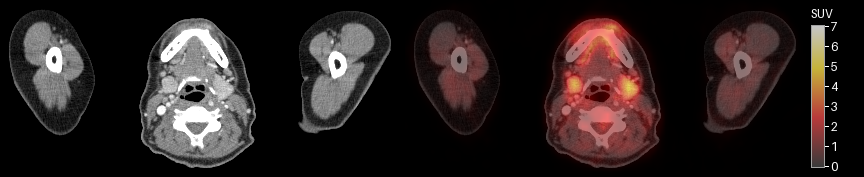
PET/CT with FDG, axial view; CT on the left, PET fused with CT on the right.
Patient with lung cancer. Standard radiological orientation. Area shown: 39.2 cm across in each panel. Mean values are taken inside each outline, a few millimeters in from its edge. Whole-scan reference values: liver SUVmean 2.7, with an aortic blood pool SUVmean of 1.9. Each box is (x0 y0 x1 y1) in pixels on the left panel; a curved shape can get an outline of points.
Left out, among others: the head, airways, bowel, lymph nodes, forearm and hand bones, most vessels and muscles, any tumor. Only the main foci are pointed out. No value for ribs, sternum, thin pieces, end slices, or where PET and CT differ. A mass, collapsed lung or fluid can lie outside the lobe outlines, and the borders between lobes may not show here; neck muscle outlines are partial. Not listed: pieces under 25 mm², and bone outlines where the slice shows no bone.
Level of the middle cervical spine.
On this slice:
- Left humerus: (329 51 346 78); SUVmean 0.5
- Right humerus: (46 47 61 72); SUVmean 0.4
- Cervical vertebra: (173 106 222 148); SUVmean 2.0
There is a focus of increased uptake at the level of the middle of the neck, left of the midline, in front of the spine (peak SUV 4.9 in this picture), at (219 80 230 94). A focus of increased uptake lies at the level of the middle of the neck, right of the midline, in front of the spine, at (166 79 173 89); peak SUV 4.4 in this picture.